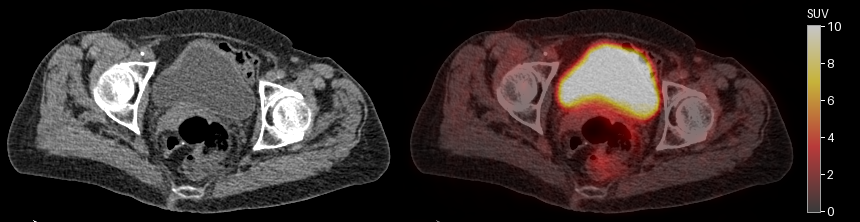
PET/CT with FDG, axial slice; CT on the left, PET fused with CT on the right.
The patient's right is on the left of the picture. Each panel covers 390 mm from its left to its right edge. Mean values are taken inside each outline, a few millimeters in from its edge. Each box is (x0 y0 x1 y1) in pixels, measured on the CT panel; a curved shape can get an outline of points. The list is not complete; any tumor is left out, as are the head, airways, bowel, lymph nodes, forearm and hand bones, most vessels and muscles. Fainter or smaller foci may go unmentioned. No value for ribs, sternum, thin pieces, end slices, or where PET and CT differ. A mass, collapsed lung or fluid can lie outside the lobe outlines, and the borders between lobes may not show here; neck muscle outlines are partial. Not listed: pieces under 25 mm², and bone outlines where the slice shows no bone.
Pelvic level.
Urinary bladder (153 40 254 122): peak above SUV 10, the top of the scale. Left external iliac or femoral artery at (277 70 285 78). Right external iliac or femoral artery at (138 47 146 55). Left external iliac or femoral vein at (266 70 277 81). Right external iliac or femoral vein: (144 50 152 59). The left gluteus maximus is at (215 147 346 195), SUVmean 0.7. The right gluteus maximus is at outline 47,116 60,124 83,128 131,148 159,170 162,183 152,186 105,161 46,149 40,137, SUVmean 0.6. Left gluteus medius (320 108 356 147): SUVmean 0.7. Right gluteus medius, (43 65 77 123), SUVmean 0.9. The left gluteus minimus is at outline 334,99 337,100 336,116 316,138 309,140 310,133 317,126 321,114 330,100, SUVmean 0.7. Right gluteus minimus (70 62 99 115): SUVmean 0.9. Left iliopsoas, (292 70 319 89), SUVmean 1.0. Right iliopsoas, (92 36 135 59), SUVmean 1.3. Left hip bone around the acetabulum, (253 79 306 150), SUVmean 0.8. The right ilium and acetabulum are at (98 62 156 133), SUVmean 0.8. Coccyx or lowest sacrum at (173 187 200 196). The left femur is at (273 96 311 133), SUVmean 0.5. The right femur is at (93 66 133 105), SUVmean 0.8.